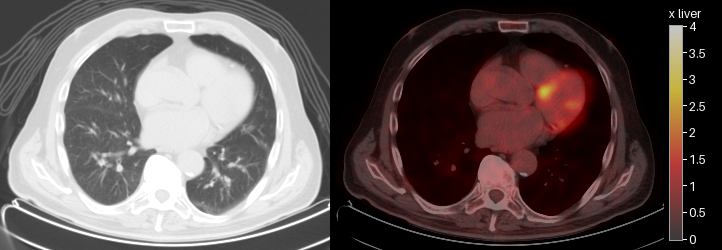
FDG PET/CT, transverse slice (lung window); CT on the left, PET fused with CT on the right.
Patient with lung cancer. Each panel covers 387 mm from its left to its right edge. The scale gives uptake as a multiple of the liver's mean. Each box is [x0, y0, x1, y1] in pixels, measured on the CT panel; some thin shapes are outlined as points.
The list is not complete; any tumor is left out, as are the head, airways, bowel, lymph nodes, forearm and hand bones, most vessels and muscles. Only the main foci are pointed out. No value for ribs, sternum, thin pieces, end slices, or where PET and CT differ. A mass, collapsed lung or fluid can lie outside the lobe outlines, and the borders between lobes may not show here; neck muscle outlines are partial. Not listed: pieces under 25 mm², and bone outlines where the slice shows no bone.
The slice passes through the chest.
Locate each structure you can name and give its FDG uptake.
The left lower lobe is at [185, 142, 269, 215], mean uptake 0.3 times the liver's. Right lower lobe [64, 109, 155, 205]: mean uptake 0.3 times the liver's. Right middle lobe [64, 40, 152, 119]: mean uptake 0.2 times the liver's. The left upper lobe is at outline 199,34 219,34 242,45 264,70 275,106 275,134 270,151 251,144 220,141 248,114 253,102 253,81 244,67 237,62 194,44 189,36, mean uptake 0.2 times the liver's. Right upper lobe: [112, 34, 172, 56]. The myocardium is at [200, 73, 251, 129], mean uptake 2.0 times the liver's. Left atrium [146, 108, 208, 147]: mean uptake 0.7 times the liver's. Right atrium [136, 64, 159, 107]: mean uptake 0.7 times the liver's. Left ventricle, [204, 84, 238, 120], mean uptake 1.1 times the liver's. The right ventricle is at [183, 53, 224, 86], mean uptake 0.6 times the liver's. Aorta [155, 71, 188, 101] and [178, 150, 204, 175]: mean uptake 0.7 times the liver's. Left deep back muscles [164, 212, 192, 229]: mean uptake 0.4 times the liver's. Right deep back muscles [126, 209, 155, 225]: mean uptake 0.3 times the liver's. The left scapula is at [260, 166, 298, 199]. Right scapula at outline 32,160 40,164 57,185 69,189 70,192 64,192 48,179 40,177 33,166. Sternum: [164, 21, 195, 32]. The vertebrae (parts of two levels) are at [131, 158, 188, 217] and [156, 214, 161, 230], mean uptake 0.6 times the liver's. Right ribs: [75, 48, 93, 67] and [59, 83, 68, 101] and [56, 114, 63, 133] and [58, 148, 68, 175] and outline 143,184 144,194 129,207 124,204 118,213 95,212 81,198 83,195 97,205 111,207 128,201. Left ribs at [265, 65, 275, 91] and [277, 111, 282, 131] and [269, 145, 278, 167] and [244, 180, 265, 207] and outline 183,188 187,199 198,211 215,217 223,217 221,221 196,220 179,197.